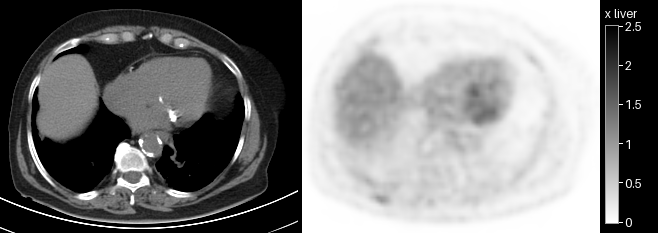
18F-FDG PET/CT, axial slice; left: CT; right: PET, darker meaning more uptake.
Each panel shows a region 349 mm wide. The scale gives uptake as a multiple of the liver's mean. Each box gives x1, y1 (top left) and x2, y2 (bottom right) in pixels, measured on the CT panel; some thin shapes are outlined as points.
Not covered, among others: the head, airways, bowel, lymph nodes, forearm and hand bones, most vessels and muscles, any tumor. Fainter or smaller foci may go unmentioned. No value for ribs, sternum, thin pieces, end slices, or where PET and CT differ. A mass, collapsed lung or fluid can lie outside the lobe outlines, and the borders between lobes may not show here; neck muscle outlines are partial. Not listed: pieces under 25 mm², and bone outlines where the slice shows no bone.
Level of the lung bases and upper abdomen.
Anatomy and uptake:
- Liver: x1=37 y1=54 x2=98 y2=139; mean uptake on this slice 0.9 times the whole liver's mean
- Left lower lobe: x1=156 y1=127 x2=237 y2=191; mean uptake 0.3 times the liver's
- Right lower lobe: x1=32 y1=91 x2=128 y2=191; mean uptake 0.4 times the liver's
- Right middle lobe: x1=61 y1=45 x2=82 y2=53
- Left upper lobe: outline 239,96 244,106 244,118 236,139 214,130 193,127 207,114 216,120 228,117 236,108
- Myocardium: outline 197,58 204,60 212,71 212,89 200,116 185,125 177,126 173,122 187,117 199,103 207,78 205,67 197,64 189,68 158,101 154,95 171,74
- Left atrium: x1=132 y1=106 x2=170 y2=128; mean uptake 0.8 times the liver's
- Right atrium: x1=103 y1=72 x2=152 y2=116; mean uptake 0.7 times the liver's
- Left ventricle: x1=158 y1=65 x2=206 y2=121; mean uptake 1.1 times the liver's
- Right ventricle: x1=134 y1=56 x2=191 y2=95; mean uptake 0.8 times the liver's
- Aorta: x1=140 y1=133 x2=162 y2=155; mean uptake 0.7 times the liver's
- Left deep back muscles: x1=137 y1=189 x2=172 y2=206; mean uptake 0.4 times the liver's
- Right deep back muscles: x1=95 y1=190 x2=127 y2=209; mean uptake 0.5 times the liver's
- Vertebrae (parts of three levels): x1=117 y1=155 x2=147 y2=172 and x1=142 y1=175 x2=146 y2=179 and x1=110 y1=179 x2=148 y2=193 and x1=131 y1=195 x2=133 y2=203
- Right ribs: x1=55 y1=40 x2=75 y2=54 and x1=29 y1=77 x2=39 y2=101 and outline 29,134 39,162 54,186 43,176 35,163 28,143 and x1=79 y1=191 x2=99 y2=199
- Left ribs: x1=225 y1=58 x2=241 y2=77 and x1=244 y1=98 x2=249 y2=120 and x1=232 y1=138 x2=243 y2=162 and x1=165 y1=189 x2=187 y2=196